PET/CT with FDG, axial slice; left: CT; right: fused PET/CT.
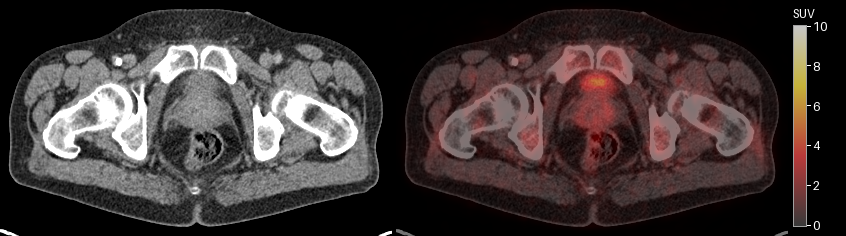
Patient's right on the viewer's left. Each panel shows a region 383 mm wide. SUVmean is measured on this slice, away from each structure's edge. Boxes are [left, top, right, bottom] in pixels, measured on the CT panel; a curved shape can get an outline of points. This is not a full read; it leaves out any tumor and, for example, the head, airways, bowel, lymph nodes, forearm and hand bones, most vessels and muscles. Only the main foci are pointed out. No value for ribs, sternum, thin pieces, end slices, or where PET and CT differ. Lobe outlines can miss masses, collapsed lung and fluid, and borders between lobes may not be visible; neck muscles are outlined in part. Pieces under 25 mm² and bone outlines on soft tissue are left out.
Pelvis.
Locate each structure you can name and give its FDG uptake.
[{"structure": "urinary bladder", "location": "[182, 71, 219, 92]", "uptake": "peak SUV 5.1 in this picture"}, {"structure": "left femoral artery", "location": "[274, 53, 282, 63]"}, {"structure": "right femoral artery", "location": "[114, 56, 120, 65]"}, {"structure": "left femoral vein", "location": "[260, 53, 273, 66]"}, {"structure": "right femoral vein", "location": "[123, 53, 136, 66]"}, {"structure": "left gluteus maximus", "location": "[215, 153, 365, 203]", "uptake": "SUVmean about 0.5"}, {"structure": "right gluteus maximus", "location": "[37, 158, 176, 203]", "uptake": "SUVmean about 0.6"}, {"structure": "left iliopsoas", "location": "[281, 61, 317, 94]", "uptake": "SUVmean about 0.9"}, {"structure": "right iliopsoas", "location": "[81, 59, 109, 82]", "uptake": "SUVmean about 0.8"}, {"structure": "left ischium", "location": "[252, 106, 283, 160]", "uptake": "SUVmean about 1.4"}, {"structure": "left pubic bone", "location": "[201, 46, 236, 83]", "uptake": "SUVmean about 1.9"}, {"structure": "right acetabulum and ischium", "location": "[112, 83, 146, 158]", "uptake": "SUVmean about 1.4"}, {"structure": "right pubic bone", "location": "[155, 46, 197, 83]", "uptake": "SUVmean about 1.7"}, {"structure": "coccyx or lowest sacrum", "location": "[192, 187, 199, 194]"}, {"structure": "left femur", "location": "[271, 88, 357, 155]", "uptake": "SUVmean about 0.7"}, {"structure": "right femur", "location": "[43, 83, 132, 157]", "uptake": "SUVmean about 0.6"}]